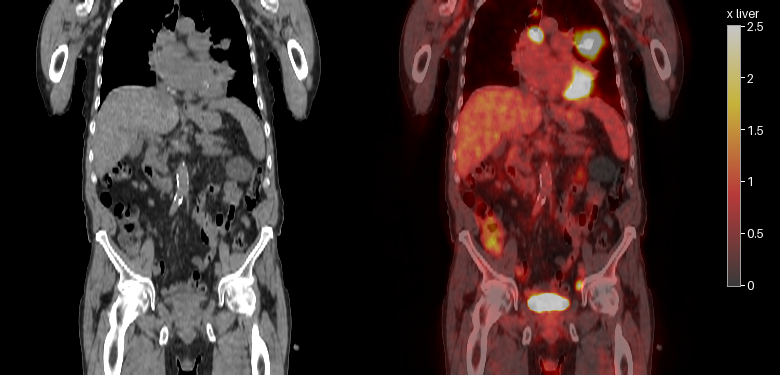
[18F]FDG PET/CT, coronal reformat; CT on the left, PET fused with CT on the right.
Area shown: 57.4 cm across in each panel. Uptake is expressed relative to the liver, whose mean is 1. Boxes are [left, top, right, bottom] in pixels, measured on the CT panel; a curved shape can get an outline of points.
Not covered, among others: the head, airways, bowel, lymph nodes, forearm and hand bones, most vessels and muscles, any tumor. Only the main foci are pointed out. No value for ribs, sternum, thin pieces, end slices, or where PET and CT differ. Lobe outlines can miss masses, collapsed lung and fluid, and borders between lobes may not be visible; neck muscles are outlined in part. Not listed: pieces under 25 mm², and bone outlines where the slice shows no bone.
The plane lies in the middle of the trunk.
Urinary bladder [165, 294, 205, 305]: peak over 2.5 x liver, where the scale ends. Gallbladder: [130, 147, 137, 155]. Liver [93, 84, 178, 174]: here 1.1 times the whole liver's mean. The left lower lobe is at [228, 66, 259, 115], mean uptake 0.4 times the liver's. Right lower lobe: outline 118,78 155,78 155,80 154,83 119,83 118,86 111,86 101,102 102,84 110,84 111,81 117,81. Right middle lobe, [102, 56, 154, 83], mean uptake 0.2 times the liver's. Left upper lobe outline 180,0 230,0 236,9 245,34 246,46 249,50 249,65 240,68 239,71 234,71 232,66 228,65 228,62 232,61 238,52 238,47 242,46 244,40 237,27 214,27 209,33 203,27 201,30 197,30 195,19 191,15 185,15 183,9 180,8 and [211, 47, 226, 61]: mean uptake 0.2 times the liver's. Right upper lobe [104, 0, 173, 58]: mean uptake 0.2 times the liver's. The pancreas is at [200, 131, 225, 146] and [156, 153, 166, 174], mean uptake 0.6 times the liver's. The spleen is at outline 217,100 239,100 240,103 243,103 253,112 263,134 263,158 256,158 253,155 243,128 238,119 233,118 231,111 226,111 225,108 209,108 209,103 216,103, mean uptake 0.8 times the liver's. Stomach [187, 109, 221, 130]: mean uptake 0.8 times the liver's. Myocardium [198, 72, 226, 99]: over 2.5 x liver, where the scale ends. Left atrium, [162, 59, 209, 93], mean uptake 0.8 times the liver's. Right atrium: [161, 81, 171, 90]. The left ventricle is at [199, 75, 214, 93]. The aorta is at [176, 159, 188, 196] and [178, 19, 194, 30], mean uptake 0.7 times the liver's. Left iliac artery at [215, 262, 219, 268]. Right common iliac artery at [169, 194, 182, 215]. The right iliac artery is at [152, 262, 155, 268]. Left iliac vein at [215, 269, 220, 274]. Right iliac vein: [153, 269, 156, 274]. Inferior vena cava [158, 87, 174, 105]: mean uptake 0.8 times the liver's. Portal and splenic vein at [144, 128, 159, 140] and [196, 137, 201, 143]. The pulmonary artery is at [157, 41, 185, 58] and [187, 34, 203, 49], mean uptake 0.8 times the liver's. Left gluteus medius at [268, 259, 275, 280]. Right gluteus medius: [88, 256, 101, 296]. Left gluteus minimus, [256, 247, 269, 290], mean uptake 0.2 times the liver's. Right gluteus minimus [98, 247, 114, 296]: mean uptake 0.3 times the liver's. The left iliopsoas is at [220, 237, 259, 274] and [250, 325, 252, 330], mean uptake 0.3 times the liver's. Right iliopsoas [115, 241, 152, 277]: mean uptake 0.3 times the liver's. Left ilium and acetabulum outline 266,225 267,228 271,228 272,236 269,237 261,252 255,256 251,266 252,283 238,283 237,286 232,286 230,293 224,294 222,305 219,305 218,287 221,278 226,278 227,275 234,275 235,272 242,268 246,259 249,258 260,243 262,228 265,228: mean uptake 0.5 times the liver's. The left inferior pubic (ischiopubic) ramus is at [206, 322, 214, 340]. Right ilium and acetabulum, outline 98,231 105,231 109,246 124,262 130,272 134,272 135,275 141,275 142,278 149,278 154,287 154,308 151,308 150,300 146,299 142,293 138,293 137,290 120,290 118,286 120,272 115,268 114,262 109,258 103,244 97,240 96,234, mean uptake 0.5 times the liver's. Right inferior pubic (ischiopubic) ramus and ischium at [160, 325, 167, 343]. Left femur, [227, 284, 255, 318] and [251, 322, 269, 374], mean uptake 0.2 times the liver's. Right femur, [103, 287, 147, 374], mean uptake 0.3 times the liver's. The left humerus is at [288, 41, 307, 80], mean uptake 0.2 times the liver's. Right humerus, [50, 47, 67, 83], mean uptake 0.3 times the liver's. The left scapula is at [261, 0, 277, 11], mean uptake 0.5 times the liver's. Right scapula, [77, 0, 93, 15], mean uptake 0.6 times the liver's. Right ribs: [114, 0, 122, 8] and [106, 19, 110, 27] and [101, 37, 104, 46] and [99, 56, 102, 65] and [97, 75, 101, 86] and [95, 97, 99, 108] and [91, 122, 94, 133] and [90, 150, 91, 161] and [91, 175, 96, 180]. Left ribs: [240, 16, 244, 24] and [247, 37, 250, 43] and [250, 53, 254, 61] and [253, 75, 255, 86] and [257, 97, 261, 108] and [265, 122, 268, 136] and [268, 156, 271, 168].
There is a focus of increased uptake in the chest, near the midline, next to the pulmonary artery and the aorta (peak over 2.5 x liver, where the scale ends), at [164, 25, 180, 43]. There is a focus of increased uptake in the left lung field, in or next to the left upper lobe (peak over 2.5 x liver, where the scale ends), at [210, 28, 241, 58]. A focus of increased uptake lies in the chest, near the midline, next to the right upper lobe, at [170, 9, 174, 15]; peak uptake 1.6 times the liver's mean.
Further areas of uptake in the abdomen or pelvis: [215, 281, 217, 286]; peak over 2.5 x liver, where the scale ends.